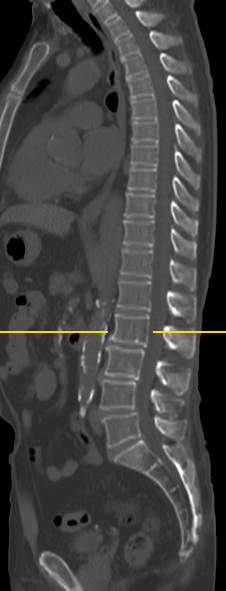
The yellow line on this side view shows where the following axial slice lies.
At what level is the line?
Level: L2.
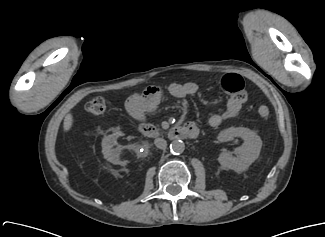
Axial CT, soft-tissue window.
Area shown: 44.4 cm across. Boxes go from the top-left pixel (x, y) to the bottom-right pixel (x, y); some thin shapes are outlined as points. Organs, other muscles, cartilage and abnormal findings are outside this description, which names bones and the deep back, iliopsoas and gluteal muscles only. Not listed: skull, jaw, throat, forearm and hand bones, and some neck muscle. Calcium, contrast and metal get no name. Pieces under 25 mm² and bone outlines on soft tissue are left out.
L2 at outline (173, 160) (179, 160) (185, 165) (190, 174) (186, 188) (199, 196) (186, 195) (184, 198) (177, 199) (175, 202) (176, 219) (174, 219) (173, 203) (170, 199) (153, 197) (141, 201) (159, 188) (160, 169) (164, 164). Left rib 11 at (267, 167) to (274, 177). The left rib 12 is at (240, 196) to (248, 199). Right rib 12: (95, 199) to (101, 203). Left paraspinal muscles: (179, 198) to (228, 221). Right paraspinal muscles at (119, 202) to (171, 221). Left psoas muscle at (192, 162) to (204, 189). The right psoas muscle is at (146, 168) to (153, 189).